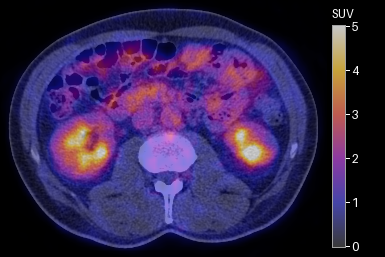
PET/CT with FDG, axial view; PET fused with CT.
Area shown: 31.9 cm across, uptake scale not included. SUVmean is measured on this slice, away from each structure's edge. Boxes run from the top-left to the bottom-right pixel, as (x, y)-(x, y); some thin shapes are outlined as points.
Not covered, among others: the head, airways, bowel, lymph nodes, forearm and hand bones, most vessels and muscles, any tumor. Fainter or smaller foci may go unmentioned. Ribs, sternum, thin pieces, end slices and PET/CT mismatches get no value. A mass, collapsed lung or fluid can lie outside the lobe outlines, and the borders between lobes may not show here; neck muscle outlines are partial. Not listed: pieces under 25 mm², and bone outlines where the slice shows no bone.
The slice passes through the abdomen.
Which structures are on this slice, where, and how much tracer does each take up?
Structures:
- Left kidney: (226, 121)-(278, 165); SUVmean about 3.6
- Right kidney: (51, 112)-(114, 177); SUVmean about 3.2
- Pancreas: (126, 87)-(162, 103); SUVmean about 2.8
- Aorta: (160, 106)-(181, 126); SUVmean about 2.2
- Inferior vena cava: (132, 107)-(153, 128); SUVmean about 1.8
- Left deep back muscles: (175, 188)-(244, 228); SUVmean about 0.6
- Right deep back muscles: (92, 191)-(162, 231); SUVmean about 0.6
- Left psoas: (195, 137)-(221, 177); SUVmean about 0.8
- Right psoas: (114, 140)-(139, 182); SUVmean about 0.7
- Vertebra: (139, 135)-(196, 171) and (155, 181)-(181, 222); SUVmean about 1.2
- Right rib: (31, 151)-(37, 160)
- Left rib: (291, 143)-(296, 156)
Increased uptake in or close to the left kidney lies at (237, 130)-(244, 143) and (242, 145)-(260, 160); brightest of these: peak over SUV 5, where the scale ends. Increased uptake in or close to the right kidney lies at (68, 129)-(85, 144), (82, 155)-(90, 163) and (93, 147)-(105, 158); highest among them: peak over SUV 5, where the scale ends.